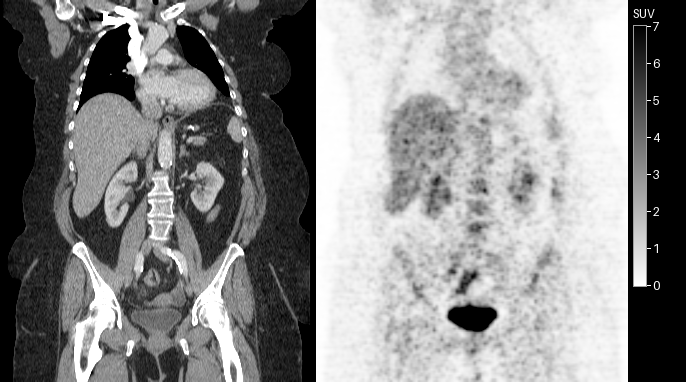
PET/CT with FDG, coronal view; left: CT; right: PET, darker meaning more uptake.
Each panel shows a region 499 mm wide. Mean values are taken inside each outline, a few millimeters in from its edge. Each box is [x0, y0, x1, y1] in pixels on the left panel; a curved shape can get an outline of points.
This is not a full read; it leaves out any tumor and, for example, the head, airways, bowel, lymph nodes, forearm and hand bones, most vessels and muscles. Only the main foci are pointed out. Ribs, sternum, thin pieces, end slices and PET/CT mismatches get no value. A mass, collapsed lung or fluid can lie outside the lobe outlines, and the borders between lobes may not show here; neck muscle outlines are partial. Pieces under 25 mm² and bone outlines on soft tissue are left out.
The plane lies in the middle of the trunk.
Left adrenal at [179, 146, 189, 156]. Right adrenal: [132, 148, 140, 158]. Bladder, [131, 309, 179, 329], peak above the display maximum of SUV 7. Left kidney, [190, 163, 223, 211], mean SUV 3.1, similar to the liver. Right kidney [104, 161, 137, 227]: mean SUV 3.1, similar to the liver. Liver, [72, 94, 142, 216] and [149, 124, 156, 139], mean SUV 3.1. The lower lobe of the right lung is at [77, 82, 134, 109], mean SUV 0.7, well below the liver. Middle lobe of the right lung [83, 66, 133, 83]: mean SUV 0.6, well below the liver. The upper lobe of the left lung is at outline 177,26 193,28 206,41 220,66 223,80 229,92 228,96 214,85 203,70 188,63 177,35, mean SUV 0.6, well below the liver. Upper lobe of the right lung, [88, 24, 129, 66], mean SUV 0.7, well below the liver. The pancreas is at [193, 137, 206, 145], mean SUV 2.5, below the liver. Spleen, [227, 118, 241, 141], mean SUV 2.1, below the liver. Left lobe of the thyroid: [152, 6, 159, 10]. Right lobe of the thyroid at [146, 2, 151, 12]. Heart muscle outline 179,67 196,67 203,71 212,82 215,94 211,102 203,108 182,111 181,109 172,108 169,104 171,101 176,105 193,105 201,101 207,94 204,82 196,74 191,72 174,74 175,69: mean SUV 1.8, below the liver. Left atrium, [141, 73, 174, 98], mean SUV 2.2, below the liver. The right atrium is at [138, 90, 154, 104], mean SUV 2.0, below the liver. The left ventricle is at [171, 73, 206, 104], mean SUV 2.3, below the liver. Aorta, [157, 131, 171, 168] and [143, 26, 167, 53], mean SUV 2.1, below the liver. Left iliac artery outline 166,247 177,249 184,257 185,267 187,268 185,276 174,258 164,252 163,249: mean SUV 2.4, below the liver. Right iliac artery, [134, 253, 142, 271], mean SUV 3.2, similar to the liver. Left iliac vein [154, 245, 168, 261] and [185, 281, 191, 295]: mean SUV 2.2, below the liver. The right common iliac vein is at [141, 240, 150, 254], mean SUV 2.5, below the liver. Right iliac vein at [124, 272, 132, 285]. IVC, [136, 99, 161, 156], mean SUV 1.9, below the liver. Portal or splenic vein at [186, 137, 194, 143]. Pulmonary artery [151, 49, 171, 63]: mean SUV 2.4, below the liver. The left gluteus medius is at [233, 257, 251, 308], mean SUV 1.2. The right gluteus medius is at [60, 257, 82, 321], mean SUV 1.2. Left gluteus minimus, [223, 268, 236, 314], mean SUV 1.5. The right gluteus minimus is at [77, 264, 93, 315], mean SUV 1.1. The left iliopsoas muscle is at outline 179,212 184,215 185,220 189,223 198,247 202,270 206,270 222,249 227,247 222,265 213,275 209,284 199,293 196,293 190,284 185,257 178,244 177,221, mean SUV 1.3. Right iliopsoas muscle, outline 141,198 144,198 146,204 145,229 142,241 129,271 121,279 121,284 113,291 96,271 90,253 93,253 98,260 110,268 115,267 122,236 124,235 124,228 127,226 127,221, mean SUV 1.4. Left iliac bone and acetabulum, outline 230,243 237,243 243,254 239,254 232,259 225,272 219,288 219,297 222,302 221,304 207,302 201,310 196,311 196,323 192,325 192,309 197,296 212,282 223,265, mean SUV 2.4. The left ischiopubic ramus is at [178, 339, 187, 355]. The right iliac bone and acetabulum are at outline 77,242 83,243 95,271 114,294 119,309 120,329 106,308 94,308 91,306 94,300 94,285 86,264 81,257 72,252 73,245, mean SUV 2.2. Right ischiopubic ramus: [127, 341, 132, 355]. Left clavicle [161, 4, 184, 20]: mean SUV 1.8. Right clavicle, [115, 6, 137, 21], mean SUV 1.4. Left femur, [199, 303, 242, 381], mean SUV 1.5. Right femur, [74, 305, 114, 381], mean SUV 1.6. Right humerus, [55, 0, 73, 20], mean SUV 1.7. The vertebrae (parts of three levels) are at [148, 176, 171, 194] and [147, 198, 172, 216] and [148, 219, 170, 239], mean SUV 3.5. The right ribs are at [112, 19, 123, 27] and [98, 32, 105, 36] and [90, 45, 95, 50] and [84, 58, 88, 65] and [80, 73, 84, 80] and [77, 88, 81, 94] and [73, 101, 78, 109] and [69, 122, 72, 130] and [68, 140, 72, 149] and [69, 163, 72, 169]. The left ribs are at [177, 19, 189, 25] and [199, 30, 204, 35] and [210, 43, 215, 50] and [218, 60, 223, 66] and [224, 75, 229, 81] and [230, 92, 234, 98] and [235, 107, 240, 115] and [242, 127, 246, 136] and [244, 150, 246, 158] and [242, 169, 246, 173].
Increased uptake in or close to the left kidney lies at [201, 197, 204, 199], [210, 174, 212, 177] and [210, 178, 215, 183]; brightest of these: SUV up to 5.8 here. On PET there is increased uptake at [115, 189, 120, 196], [116, 176, 123, 184] and [129, 195, 132, 197], in or next to the right kidney (highest among them: SUV up to 6.4 here).
There is increased uptake outside the named organs at [140, 272, 160, 293] (peak above the display maximum of SUV 7).